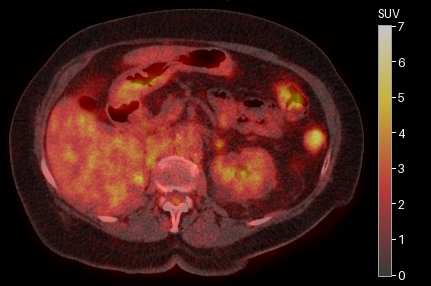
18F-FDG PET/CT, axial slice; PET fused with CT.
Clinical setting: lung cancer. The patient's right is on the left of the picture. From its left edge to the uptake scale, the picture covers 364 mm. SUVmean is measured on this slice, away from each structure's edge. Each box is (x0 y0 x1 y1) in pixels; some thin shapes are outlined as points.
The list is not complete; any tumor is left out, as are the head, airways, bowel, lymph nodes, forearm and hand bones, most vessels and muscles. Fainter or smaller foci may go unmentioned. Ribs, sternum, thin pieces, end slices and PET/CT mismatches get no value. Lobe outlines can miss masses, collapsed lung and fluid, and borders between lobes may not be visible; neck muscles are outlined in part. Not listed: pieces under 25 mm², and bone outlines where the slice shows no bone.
Abdomen.
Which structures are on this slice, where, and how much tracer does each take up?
Structures:
Right adrenal gland: (145 156 149 178)
Left kidney: (210 147 275 201); SUVmean 2.8
Liver: (46 98 145 214) and (123 45 192 63); SUVmean 2.9
Pancreas: (150 96 181 129); SUVmean 2.0
Stomach: (110 47 233 100); SUVmean 2.2; in or next to it: peak SUV 4.5 in this picture
Aorta: (174 125 202 155); SUVmean 2.8
Inferior vena cava: (145 133 167 152); SUVmean 3.1
Left deep back muscles: (182 210 239 244); SUVmean 1.0
Right deep back muscles: (116 211 169 238); SUVmean 1.0
Left psoas: (200 178 204 192)
Vertebrae (parts of two levels): (157 156 198 175) and (160 196 164 204) and (186 198 192 207) and (163 202 187 232)
Right ribs: (42 159 53 184) and (97 216 115 220)
Left ribs: (322 151 330 172) and (251 216 270 224)
On PET there is increased uptake at (226 169 233 175) and (241 171 247 177), in or next to the left kidney (highest among them: peak SUV 4.8 in this picture).
There is also increased uptake at (281 91 300 106) and (310 130 321 145) (highest among them: peak SUV 6.0 in this picture), outside the named organs.